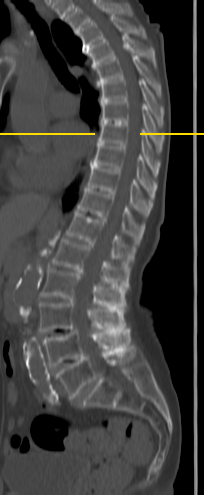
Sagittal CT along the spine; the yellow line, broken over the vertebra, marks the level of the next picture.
Level: T8.
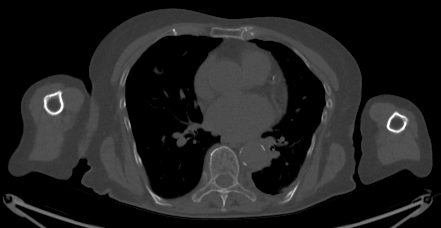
CT, axial slice, bone window.
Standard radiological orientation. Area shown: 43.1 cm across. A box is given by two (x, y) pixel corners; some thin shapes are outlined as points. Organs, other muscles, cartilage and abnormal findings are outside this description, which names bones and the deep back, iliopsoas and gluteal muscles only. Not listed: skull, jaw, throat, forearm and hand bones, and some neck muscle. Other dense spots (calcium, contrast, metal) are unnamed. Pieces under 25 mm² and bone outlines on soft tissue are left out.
Part of T7: (220, 194)-(227, 203). T8 vertebra: outline (219, 147) (227, 147) (234, 153) (238, 163) (237, 181) (253, 193) (255, 200) (236, 191) (216, 190) (206, 193) (198, 201) (193, 200) (210, 180) (210, 154). Left 3rd rib: (296, 51)-(309, 66). Left 4th rib: (324, 85)-(330, 94). Left 5th rib: (326, 100)-(331, 108). Left 6th rib at (321, 114)-(325, 122). Left 7th rib: (307, 137)-(314, 157). Left 8th rib at (278, 187)-(296, 203). The right 4th rib is at (120, 71)-(127, 86). Right 5th rib: (120, 99)-(124, 109). The right 6th rib is at (125, 119)-(130, 131). The right 7th rib is at (134, 145)-(141, 167). The right 8th rib is at (150, 192)-(172, 205). Sternum at (210, 27)-(245, 38). Left humerus at (386, 111)-(407, 133). Right humerus at (43, 90)-(63, 115). The left deep back muscles are at (228, 195)-(258, 209). The right deep back muscles are at (194, 194)-(220, 208).